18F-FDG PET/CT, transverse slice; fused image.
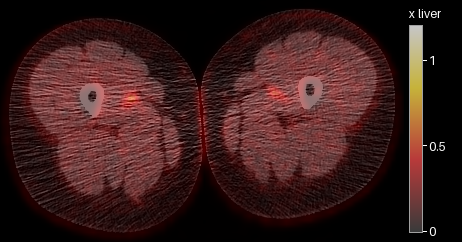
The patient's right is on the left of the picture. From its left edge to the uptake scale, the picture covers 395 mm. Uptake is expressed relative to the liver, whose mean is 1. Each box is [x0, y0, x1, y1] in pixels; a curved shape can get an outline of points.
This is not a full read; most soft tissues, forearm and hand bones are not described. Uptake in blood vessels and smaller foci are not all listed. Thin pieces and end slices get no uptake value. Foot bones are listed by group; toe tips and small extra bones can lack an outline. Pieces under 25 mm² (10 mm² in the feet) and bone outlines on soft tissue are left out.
The slice passes through the thighs.
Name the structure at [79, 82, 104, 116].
Right femur, mean uptake 0.1 times the liver's.
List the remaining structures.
Left femur: [298, 76, 322, 109]; mean uptake 0.1 times the liver's